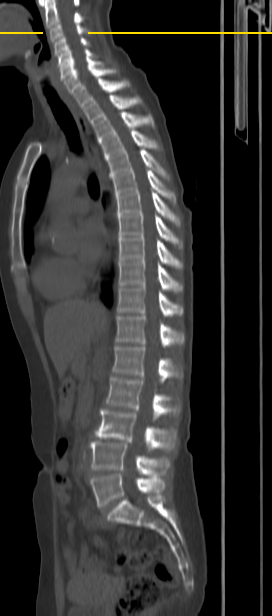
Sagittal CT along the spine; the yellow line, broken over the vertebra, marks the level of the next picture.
The line runs through the body of C3.
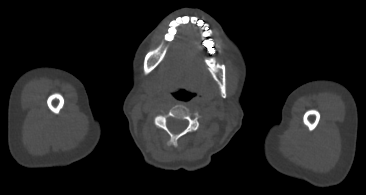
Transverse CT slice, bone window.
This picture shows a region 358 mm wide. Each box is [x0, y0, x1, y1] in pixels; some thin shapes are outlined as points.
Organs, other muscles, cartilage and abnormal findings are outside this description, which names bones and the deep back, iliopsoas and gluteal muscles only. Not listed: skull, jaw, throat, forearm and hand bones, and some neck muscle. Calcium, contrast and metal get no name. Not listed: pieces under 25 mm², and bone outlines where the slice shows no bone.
The C3 vertebra is at outline 176,105 188,109 192,120 195,118 194,113 199,116 196,119 198,127 177,138 175,146 168,145 169,134 155,120 166,116. The left humerus is at [303, 109, 319, 130]. Right humerus: [47, 92, 64, 113].